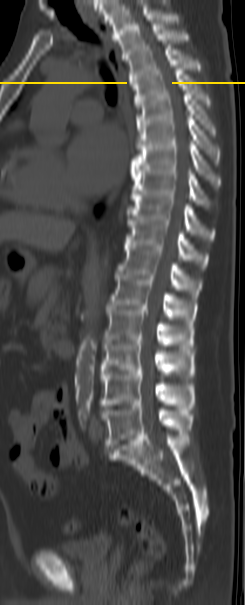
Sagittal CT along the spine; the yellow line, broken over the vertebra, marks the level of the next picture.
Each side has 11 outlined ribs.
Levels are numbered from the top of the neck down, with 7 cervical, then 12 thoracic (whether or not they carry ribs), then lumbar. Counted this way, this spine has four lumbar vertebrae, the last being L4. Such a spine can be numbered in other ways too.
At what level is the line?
The slice is at T4.
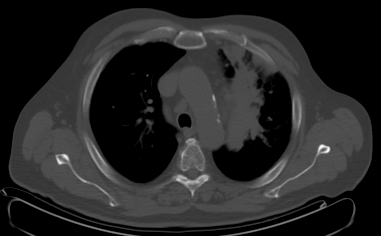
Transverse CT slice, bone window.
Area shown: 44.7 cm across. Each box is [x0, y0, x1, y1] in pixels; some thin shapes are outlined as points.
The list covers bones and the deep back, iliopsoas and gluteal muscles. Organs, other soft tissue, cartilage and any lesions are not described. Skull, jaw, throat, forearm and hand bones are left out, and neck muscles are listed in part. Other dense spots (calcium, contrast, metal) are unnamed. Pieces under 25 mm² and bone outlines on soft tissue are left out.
The T4 vertebra is at [180, 139, 204, 170] and [177, 175, 207, 193]. The left 2nd rib is at [247, 42, 272, 63]. Left 3rd rib: [292, 96, 301, 131]. Left 4th rib at outline 283,159 285,159 285,164 272,180 261,186 252,187. The right 3rd rib is at outline 101,60 103,63 94,81 87,105 84,108 84,95 89,78. The right 4th rib is at outline 85,139 92,143 116,182 108,178 98,167. The sternum is at [175, 30, 205, 48]. The left scapula is at outline 320,144 328,146 329,151 319,154 308,169 287,181 279,189 277,196 266,195 269,190 307,168 313,162. The right scapula is at outline 62,153 68,156 72,168 80,177 96,184 117,203 111,205 107,195 99,188 82,181 67,164 59,164 55,156. Left deep back muscles: [197, 184, 223, 203]. The right deep back muscles are at [159, 185, 188, 205].